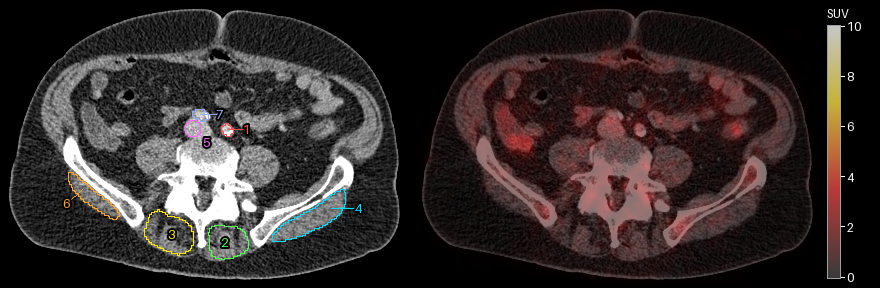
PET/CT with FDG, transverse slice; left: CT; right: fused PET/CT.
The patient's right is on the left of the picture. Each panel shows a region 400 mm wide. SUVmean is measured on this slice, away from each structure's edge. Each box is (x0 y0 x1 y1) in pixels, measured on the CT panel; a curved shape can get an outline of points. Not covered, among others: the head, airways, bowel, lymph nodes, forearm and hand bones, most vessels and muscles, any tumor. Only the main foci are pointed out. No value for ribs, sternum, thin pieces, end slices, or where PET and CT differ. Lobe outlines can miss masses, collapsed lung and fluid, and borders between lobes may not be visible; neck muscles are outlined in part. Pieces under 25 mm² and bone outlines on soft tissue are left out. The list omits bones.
Pelvic level.
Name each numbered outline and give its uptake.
1: left common iliac artery
2: left deep back muscles, SUVmean 0.7
3: right deep back muscles, SUVmean 0.6
4: left gluteus medius, SUVmean 0.6
5: right common iliac vein, SUVmean 1.7
6: right gluteus medius, SUVmean 0.6
7: right iliac artery
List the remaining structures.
Left common iliac vein: (201 125 211 134)
Left psoas: (241 146 276 184); SUVmean 0.8
Left iliacus: outline 328,166 324,182 310,194 284,204 277,204 286,197 304,192
Right psoas: (137 137 174 174); SUVmean 1.0